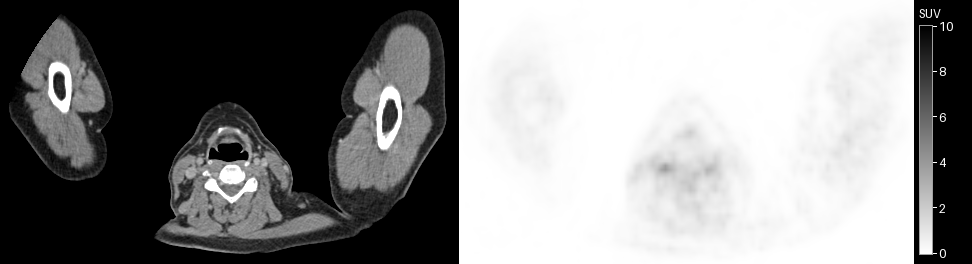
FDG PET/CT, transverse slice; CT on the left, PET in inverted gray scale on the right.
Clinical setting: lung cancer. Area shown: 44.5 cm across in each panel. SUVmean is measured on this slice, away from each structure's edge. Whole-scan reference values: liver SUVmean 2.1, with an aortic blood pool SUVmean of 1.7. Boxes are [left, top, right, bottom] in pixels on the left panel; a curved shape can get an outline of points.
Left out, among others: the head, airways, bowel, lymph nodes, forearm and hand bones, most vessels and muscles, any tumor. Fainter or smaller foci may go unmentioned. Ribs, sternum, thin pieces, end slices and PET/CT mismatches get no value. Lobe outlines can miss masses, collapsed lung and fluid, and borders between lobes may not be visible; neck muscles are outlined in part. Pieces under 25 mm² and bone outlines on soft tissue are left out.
The slice passes through the middle of the neck.
[{"structure": "left humerus", "location": "[376, 84, 401, 150]", "uptake": "SUVmean 0.7"}, {"structure": "right humerus", "location": "[49, 61, 71, 113]", "uptake": "SUVmean 0.5"}, {"structure": "cervical vertebrae (parts of two levels)", "location": "[220, 165, 241, 183] and [244, 178, 256, 189] and [205, 181, 253, 201]"}]
Focal uptake in the middle of the neck, right of the midline, beside the spine, at [200, 164, 212, 171]: peak SUV 3.9 in this picture. At the edge of a vertebra, degenerative change or muscle can take up FDG; infection, inflammation or a tumor can look the same.